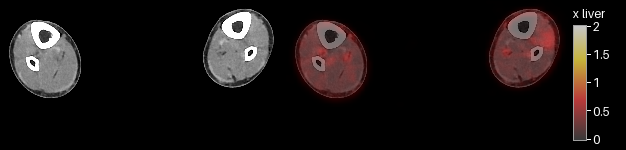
[18F]FDG PET/CT, axial slice; CT on the left, PET fused with CT on the right.
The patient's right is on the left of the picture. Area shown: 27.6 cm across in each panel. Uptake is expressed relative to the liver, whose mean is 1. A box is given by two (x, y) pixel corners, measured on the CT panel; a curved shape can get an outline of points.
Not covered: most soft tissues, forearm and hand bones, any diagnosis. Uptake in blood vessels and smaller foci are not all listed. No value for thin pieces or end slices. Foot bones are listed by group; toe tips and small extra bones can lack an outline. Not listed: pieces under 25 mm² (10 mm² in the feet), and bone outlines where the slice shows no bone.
The slice passes through the lower legs.
On this slice:
Left fibula: (245, 46)-(256, 61)
Right fibula: (25, 55)-(38, 71)
Left tibia: (222, 11)-(252, 39); mean uptake 0.1 times the liver's
Right tibia: (30, 22)-(60, 48); mean uptake 0.1 times the liver's